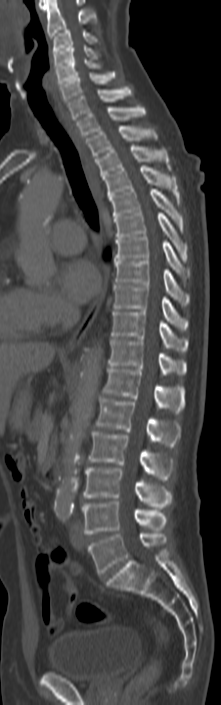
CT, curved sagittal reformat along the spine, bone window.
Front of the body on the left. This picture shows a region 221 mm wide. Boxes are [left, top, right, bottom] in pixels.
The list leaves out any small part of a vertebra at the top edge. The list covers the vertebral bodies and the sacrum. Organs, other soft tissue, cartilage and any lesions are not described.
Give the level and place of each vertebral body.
[{"structure": "C2", "location": "[45, 0, 65, 38] (cut by the top edge)"}, {"structure": "C3", "location": "[53, 33, 71, 48]"}, {"structure": "C4", "location": "[54, 49, 72, 65]"}, {"structure": "C5", "location": "[56, 64, 75, 80]"}, {"structure": "C6", "location": "[62, 78, 79, 96]"}, {"structure": "C7", "location": "[69, 99, 88, 117]"}, {"structure": "T1", "location": "[78, 116, 99, 134]"}, {"structure": "T2", "location": "[87, 135, 109, 152]"}, {"structure": "T3", "location": "[98, 153, 119, 172]"}, {"structure": "T4", "location": "[104, 171, 130, 194]"}, {"structure": "T5", "location": "[111, 192, 138, 215]"}, {"structure": "T6", "location": "[116, 214, 144, 236]"}, {"structure": "T7", "location": "[117, 237, 148, 257]"}, {"structure": "T8", "location": "[116, 261, 148, 284]"}, {"structure": "T9", "location": "[114, 288, 148, 308]"}, {"structure": "T10", "location": "[112, 314, 145, 337]"}, {"structure": "T11", "location": "[110, 342, 142, 365]"}, {"structure": "T12", "location": "[106, 372, 141, 396]"}, {"structure": "L1", "location": "[98, 402, 133, 428]"}, {"structure": "L2", "location": "[90, 432, 127, 461]"}, {"structure": "L3", "location": "[84, 468, 121, 497]"}, {"structure": "L4", "location": "[83, 501, 119, 533]"}, {"structure": "L5", "location": "[89, 536, 125, 570]"}, {"structure": "sacrum and coccyx", "location": "[106, 549, 198, 692]"}]